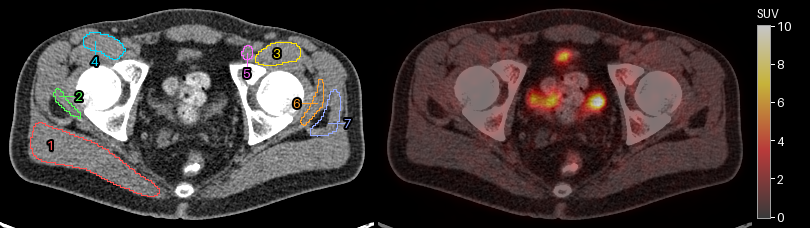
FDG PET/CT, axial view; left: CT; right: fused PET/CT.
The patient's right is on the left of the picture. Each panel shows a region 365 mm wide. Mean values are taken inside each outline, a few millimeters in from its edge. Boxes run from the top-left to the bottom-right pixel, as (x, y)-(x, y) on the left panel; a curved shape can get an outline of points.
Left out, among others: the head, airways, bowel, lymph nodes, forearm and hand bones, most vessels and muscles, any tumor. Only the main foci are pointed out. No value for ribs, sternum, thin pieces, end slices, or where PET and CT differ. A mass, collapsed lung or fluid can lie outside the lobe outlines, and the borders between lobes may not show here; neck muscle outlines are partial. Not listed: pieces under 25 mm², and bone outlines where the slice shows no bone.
The slice passes through the pelvis.
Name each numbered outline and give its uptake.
1: right gluteus maximus, SUVmean 0.6
2: right gluteus minimus
3: left iliopsoas, SUVmean 1.0
4: right iliopsoas, SUVmean 0.8
5: left external iliac or femoral vein
6: left gluteus minimus
7: left gluteus medius, SUVmean 0.7
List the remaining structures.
Left external iliac or femoral artery: (253, 42)-(262, 50)
Right external iliac or femoral artery: (123, 37)-(131, 47)
Right external iliac or femoral vein: (130, 43)-(140, 55)
Left gluteus maximus: (212, 131)-(346, 195); SUVmean 0.6
Right gluteus medius: (33, 72)-(58, 122); SUVmean 0.7
Left hip bone around the acetabulum: (230, 63)-(291, 144); SUVmean 1.2
Right hip bone around the acetabulum: (86, 60)-(148, 141); SUVmean 1.2
Coccyx or lowest sacrum: (175, 183)-(192, 196)
Left femur: (256, 71)-(303, 115); SUVmean 0.6
Right femur: (77, 66)-(120, 109); SUVmean 0.5
There is increased uptake at (151, 91)-(181, 108), (207, 93)-(227, 110) and (179, 51)-(191, 61) (highest among them: peak above SUV 10, the top of the scale).